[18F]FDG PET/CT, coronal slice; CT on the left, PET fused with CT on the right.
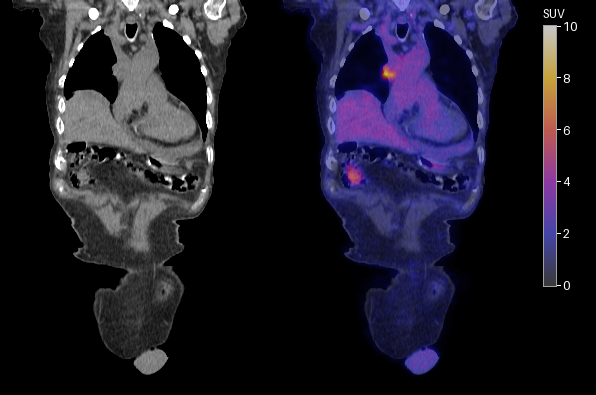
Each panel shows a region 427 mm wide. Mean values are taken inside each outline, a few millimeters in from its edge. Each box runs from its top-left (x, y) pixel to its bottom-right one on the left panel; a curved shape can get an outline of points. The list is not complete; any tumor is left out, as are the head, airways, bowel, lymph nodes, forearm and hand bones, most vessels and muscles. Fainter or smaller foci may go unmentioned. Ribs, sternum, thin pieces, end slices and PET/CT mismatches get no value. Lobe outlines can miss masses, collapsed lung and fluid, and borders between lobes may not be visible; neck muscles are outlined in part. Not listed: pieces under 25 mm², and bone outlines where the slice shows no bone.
The plane lies in the front part of the trunk.
The liver is at (65, 91) to (141, 150), SUVmean about 3.4. Right middle lobe at (101, 91) to (114, 103). Left upper lobe (153, 25) to (206, 138): SUVmean about 0.6. Right upper lobe (64, 32) to (116, 97): SUVmean about 0.7. The stomach is at (150, 158) to (160, 164). Right thyroid lobe at (120, 23) to (123, 29). Myocardium, (165, 109) to (195, 138), SUVmean about 2.2. Right atrium, (113, 97) to (130, 118), SUVmean about 2.4. Left ventricle, (175, 116) to (191, 132), SUVmean about 1.8. Right ventricle (133, 98) to (181, 141): SUVmean about 2.6. Aorta (121, 47) to (158, 106): SUVmean about 3.2. Pulmonary artery, (145, 77) to (165, 99), SUVmean about 3.1. The left clavicle is at (169, 5) to (177, 15). The right clavicle is at (89, 9) to (97, 20). Left humerus, (204, 0) to (225, 20), SUVmean about 0.8. Vertebra at (121, 0) to (138, 10). Right ribs at (91, 26) to (99, 34) and (78, 44) to (81, 50) and (69, 60) to (73, 66) and (59, 75) to (64, 87) and (59, 100) to (63, 111) and (57, 119) to (63, 134) and (56, 151) to (61, 161). Left ribs: (163, 21) to (171, 29) and (183, 37) to (189, 45) and (195, 51) to (200, 59) and (200, 67) to (206, 76) and (207, 90) to (211, 103) and (206, 114) to (211, 129) and (207, 147) to (212, 162).
A focus of increased uptake lies in the chest, right of the midline, next to the right upper lobe and the aorta, at (111, 67) to (124, 78); peak SUV 8.5 in this picture.
There is also increased uptake at (78, 172) to (84, 180) (peak SUV 6.1 in this picture), outside the named organs.